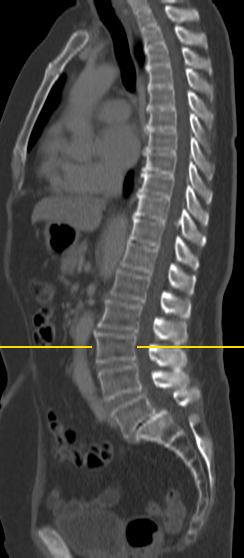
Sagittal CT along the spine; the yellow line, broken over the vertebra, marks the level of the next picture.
The line runs through the body of L3.
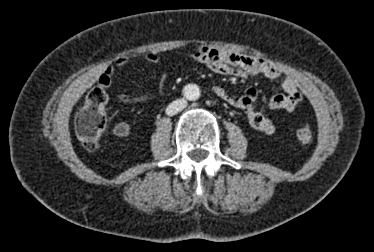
Transverse CT slice, soft-tissue window.
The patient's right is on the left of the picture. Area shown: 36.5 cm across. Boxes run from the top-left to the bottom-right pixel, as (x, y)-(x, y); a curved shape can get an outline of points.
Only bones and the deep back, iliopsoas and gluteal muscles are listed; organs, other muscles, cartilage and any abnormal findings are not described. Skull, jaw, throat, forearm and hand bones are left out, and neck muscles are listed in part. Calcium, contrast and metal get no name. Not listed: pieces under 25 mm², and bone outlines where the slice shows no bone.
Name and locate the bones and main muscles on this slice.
Part of L2 at (206, 167)-(212, 174) and (186, 167)-(192, 174). L3 at outline (190, 110) (208, 111) (217, 125) (220, 154) (238, 164) (235, 167) (221, 163) (217, 169) (211, 164) (202, 164) (198, 175) (200, 192) (194, 164) (187, 164) (181, 170) (172, 164) (158, 164) (178, 152) (176, 128) (181, 116). Left paraspinal muscles at (206, 170)-(269, 212). The right paraspinal muscles are at (127, 170)-(194, 211). Left psoas muscle at (226, 122)-(246, 158). The right psoas muscle is at (152, 119)-(171, 157).